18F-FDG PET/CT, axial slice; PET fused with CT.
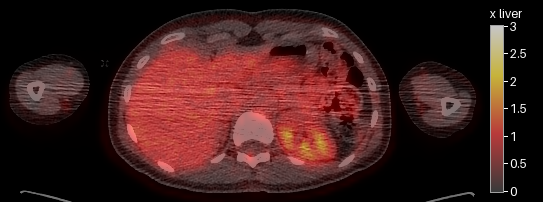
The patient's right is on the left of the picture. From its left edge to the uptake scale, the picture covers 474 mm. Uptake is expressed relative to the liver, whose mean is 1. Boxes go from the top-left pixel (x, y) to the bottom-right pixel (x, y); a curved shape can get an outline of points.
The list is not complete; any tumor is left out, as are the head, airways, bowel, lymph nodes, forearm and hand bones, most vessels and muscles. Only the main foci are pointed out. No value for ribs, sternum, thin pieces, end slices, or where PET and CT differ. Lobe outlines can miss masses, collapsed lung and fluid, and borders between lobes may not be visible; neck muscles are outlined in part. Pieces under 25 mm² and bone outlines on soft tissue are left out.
Abdominal level.
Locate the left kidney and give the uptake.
At (282, 114) to (335, 158); mean uptake 1.3 times the liver's.
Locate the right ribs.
At (163, 32) to (183, 43) and (138, 55) to (148, 67) and (124, 84) to (131, 100) and (127, 124) to (135, 140) and (210, 154) to (224, 162) and (158, 161) to (172, 170).
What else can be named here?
Left ribs: (323, 28) to (336, 36) and (353, 52) to (362, 62) and (367, 78) to (374, 90) and (372, 111) to (377, 127) and (340, 155) to (354, 165) and (290, 157) to (303, 164)
Right humerus: (27, 81) to (44, 100); mean uptake 0.2 times the liver's
Stomach: (270, 42) to (319, 81); mean uptake 0.5 times the liver's
Right adrenal gland: (222, 119) to (227, 139)
Left humerus: (441, 97) to (459, 115); mean uptake 0.2 times the liver's
Right deep back muscles: (198, 160) to (249, 179); mean uptake 0.3 times the liver's
Aorta: (254, 93) to (276, 113); mean uptake 0.8 times the liver's
Left deep back muscles: (256, 158) to (319, 182); mean uptake 0.3 times the liver's
Liver: (130, 39) to (276, 167); mean uptake on this slice 1.0 times the whole liver's mean
Vertebra: (233, 114) to (272, 143) and (238, 154) to (268, 167); mean uptake 0.5 times the liver's
Spleen: (356, 134) to (361, 141)
Pancreas: outline (267, 65) (275, 65) (292, 77) (304, 98) (318, 106) (318, 115) (294, 109) (269, 78) (257, 73); mean uptake 0.9 times the liver's